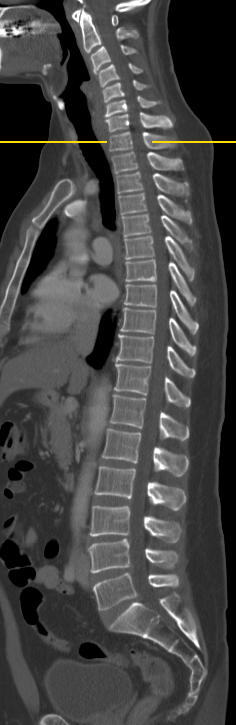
Sagittal CT along the spine; the yellow line, broken over the vertebra, marks the level of the next picture.
Level: T1.
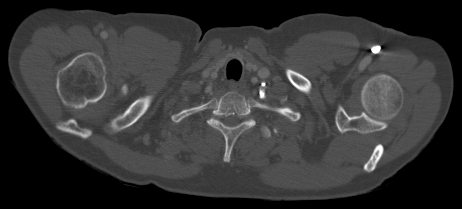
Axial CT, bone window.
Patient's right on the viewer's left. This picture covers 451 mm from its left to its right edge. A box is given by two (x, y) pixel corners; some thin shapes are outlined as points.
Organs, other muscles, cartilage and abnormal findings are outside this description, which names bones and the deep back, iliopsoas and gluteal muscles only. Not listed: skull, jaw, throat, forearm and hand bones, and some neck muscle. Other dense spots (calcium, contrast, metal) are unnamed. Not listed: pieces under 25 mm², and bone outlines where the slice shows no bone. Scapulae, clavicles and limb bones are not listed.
| Structure | Location |
|---|---|
| T1 | outline (210, 118) (228, 127) (238, 126) (250, 119) (255, 121) (255, 125) (240, 132) (235, 139) (229, 162) (223, 160) (227, 146) (225, 136) (207, 123) and (213, 92)-(250, 115) |
| part of T2 | (262, 127)-(269, 135) |
| left rib 1 | (276, 107)-(299, 120) |
| right rib 1 | (171, 103)-(209, 122) |
| left paraspinal muscles | (237, 132)-(269, 162) |
| right paraspinal muscles | (190, 130)-(222, 159) |